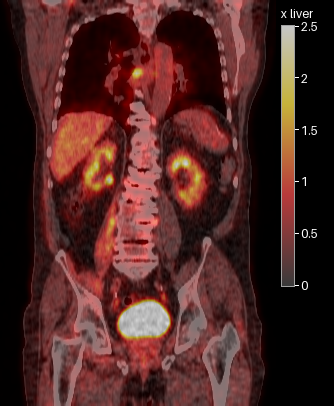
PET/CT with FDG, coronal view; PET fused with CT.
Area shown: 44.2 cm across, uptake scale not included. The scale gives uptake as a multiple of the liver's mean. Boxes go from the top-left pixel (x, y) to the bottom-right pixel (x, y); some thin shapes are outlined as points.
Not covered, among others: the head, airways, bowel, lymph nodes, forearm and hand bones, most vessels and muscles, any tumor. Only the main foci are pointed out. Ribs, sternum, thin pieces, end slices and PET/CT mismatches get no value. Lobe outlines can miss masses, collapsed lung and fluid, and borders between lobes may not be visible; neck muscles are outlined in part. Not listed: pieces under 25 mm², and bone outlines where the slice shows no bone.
The plane lies in the back part of the trunk.
Outlined structures:
- Urinary bladder: (117, 309) to (169, 333); peak above 2.5 times the liver's mean, the top of the scale
- Left kidney: (166, 150) to (204, 208); mean uptake 1.3 times the liver's
- Right kidney: (83, 141) to (115, 190); mean uptake 1.5 times the liver's
- Liver: (51, 112) to (112, 180); mean uptake on this slice 1.1 times the whole liver's mean
- Left lower lobe: (166, 66) to (225, 118); mean uptake 0.3 times the liver's
- Right lower lobe: (58, 75) to (132, 127) and (126, 128) to (129, 133); mean uptake 0.4 times the liver's
- Right middle lobe: (61, 75) to (103, 99); mean uptake 0.2 times the liver's
- Left upper lobe: (157, 12) to (219, 71); mean uptake 0.2 times the liver's
- Right upper lobe: (64, 12) to (137, 77); mean uptake 0.2 times the liver's
- Spleen: (174, 109) to (227, 155); mean uptake 0.7 times the liver's
- Aorta: (152, 44) to (173, 118); mean uptake 0.7 times the liver's
- Pulmonary artery: (178, 69) to (182, 77)
- Left gluteus medius: (206, 247) to (241, 321); mean uptake 0.3 times the liver's
- Right gluteus medius: (41, 265) to (66, 339); mean uptake 0.4 times the liver's
- Left gluteus minimus: (197, 278) to (216, 321); mean uptake 0.3 times the liver's
- Right gluteus minimus: (56, 284) to (77, 333); mean uptake 0.4 times the liver's
- Left psoas: (157, 194) to (178, 261); mean uptake 0.3 times the liver's
- Left iliopsoas: (174, 259) to (197, 286); mean uptake 0.3 times the liver's
- Right iliopsoas: outline (113, 200) (115, 211) (112, 219) (112, 252) (102, 278) (99, 296) (94, 296) (93, 293) (89, 293) (85, 286) (81, 286) (75, 280) (70, 265) (76, 275) (80, 275) (81, 272) (88, 272) (89, 275) (93, 275) (97, 271) (94, 250) (105, 221) (105, 215); mean uptake 0.9 times the liver's
- Left ilium, acetabulum and ischium: outline (204, 237) (209, 237) (211, 243) (197, 278) (197, 299) (205, 315) (206, 324) (192, 346) (183, 349) (182, 352) (175, 352) (174, 347) (180, 311) (179, 290) (198, 271) (204, 255); mean uptake 0.3 times the liver's
- Left inferior pubic (ischiopubic) ramus and ischium: (161, 356) to (174, 371)
- Right ilium and acetabulum: outline (59, 250) (63, 250) (66, 264) (74, 280) (81, 284) (82, 287) (86, 287) (89, 293) (99, 300) (110, 344) (110, 352) (95, 352) (93, 349) (93, 334) (89, 333) (88, 330) (75, 330) (78, 300) (67, 275) (59, 262) (56, 261); mean uptake 0.4 times the liver's
- Right inferior pubic (ischiopubic) ramus and ischium: (117, 362) to (127, 374)
- Sacrum: (118, 262) to (154, 277); mean uptake 0.4 times the liver's
- Left femur: (203, 325) to (239, 405) and (198, 328) to (205, 333); mean uptake 0.2 times the liver's
- Right femur: (52, 328) to (96, 405); mean uptake 0.3 times the liver's
- Left humerus: (231, 0) to (241, 2)
- Right humerus: (42, 0) to (61, 5)
- Left scapula: outline (222, 0) (241, 3) (238, 27) (244, 44) (244, 52) (238, 62) (236, 93) (233, 93) (237, 71) (236, 47) (231, 16) (228, 15) (224, 8); mean uptake 0.4 times the liver's
- Vertebrae (parts of 12 levels): (128, 0) to (170, 18) and (138, 16) to (155, 30) and (143, 31) to (152, 36) and (136, 109) to (151, 121) and (135, 122) to (149, 136) and (134, 137) to (154, 152) and (131, 153) to (156, 171) and (127, 172) to (156, 186) and (121, 187) to (154, 202) and (116, 203) to (152, 221) and (116, 222) to (155, 239) and (116, 244) to (156, 261); mean uptake 0.6 times the liver's
- Right ribs: (108, 6) to (127, 15) and (85, 19) to (93, 21) and (72, 25) to (77, 33) and (66, 37) to (71, 46) and (62, 53) to (67, 58) and (59, 69) to (63, 77) and (56, 84) to (60, 90) and (55, 100) to (59, 108) and (53, 122) to (56, 130) and (47, 147) to (50, 155) and (48, 178) to (52, 186)
- Left ribs: (170, 0) to (177, 5) and (194, 9) to (201, 15) and (206, 19) to (213, 24) and (215, 28) to (220, 36) and (218, 44) to (223, 49) and (220, 56) to (224, 65) and (222, 72) to (226, 80) and (224, 87) to (227, 99) and (227, 109) to (230, 121) and (234, 137) to (236, 149) and (234, 178) to (237, 186)
Increased uptake in or close to the urinary bladder lies at (119, 300) to (169, 336); peak above 2.5 times the liver's mean, the top of the scale. Increased uptake in or close to the left kidney lies at (174, 162) to (180, 168) and (182, 159) to (188, 165); brightest of these: peak above 2.5 times the liver's mean, the top of the scale. On PET there is increased uptake at (89, 172) to (91, 174), (95, 162) to (97, 168) and (107, 178) to (111, 183), in or next to the right kidney (brightest of these: peak above 2.5 times the liver's mean, the top of the scale).
A focus of increased uptake lies in the chest, right of the midline, at (132, 69) to (142, 77); peak uptake 2.3 times the liver's mean.